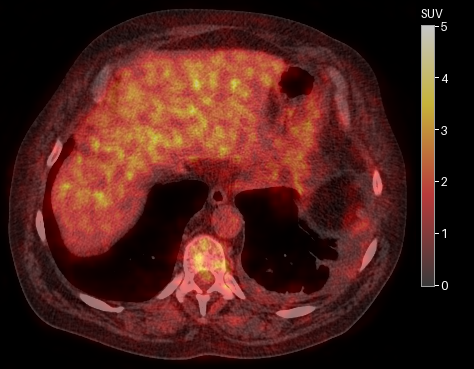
18F-FDG PET/CT, transverse slice; PET fused with CT.
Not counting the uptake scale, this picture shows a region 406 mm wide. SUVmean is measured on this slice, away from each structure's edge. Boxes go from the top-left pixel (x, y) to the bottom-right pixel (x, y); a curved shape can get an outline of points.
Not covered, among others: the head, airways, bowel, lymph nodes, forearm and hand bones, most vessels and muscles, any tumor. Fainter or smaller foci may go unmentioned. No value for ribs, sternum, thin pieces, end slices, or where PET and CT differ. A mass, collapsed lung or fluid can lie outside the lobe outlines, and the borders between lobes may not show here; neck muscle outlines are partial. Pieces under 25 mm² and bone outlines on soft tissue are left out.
Lower chest and upper abdomen.
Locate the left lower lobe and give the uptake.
At (235, 188) to (335, 292); SUVmean 0.2, well below the liver.
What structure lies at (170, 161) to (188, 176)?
Inferior vena cava.
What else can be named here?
Liver: (52, 51) to (286, 251); SUVmean 2.2
Stomach: (275, 64) to (318, 157); SUVmean 0.9, below the liver
Vertebrae (parts of two levels): (176, 235) to (232, 300) and (196, 294) to (209, 314); SUVmean 2.3
Aorta: (212, 204) to (244, 237); SUVmean 1.6, below the liver
Right deep back muscles: (128, 300) to (195, 334); SUVmean 1.1
Left deep back muscles: (209, 300) to (266, 336); SUVmean 1.0
Left ribs: (373, 172) to (381, 194) and (359, 241) to (375, 271) and (225, 273) to (244, 298) and (276, 308) to (314, 317)
Right ribs: (47, 140) to (61, 167) and (36, 212) to (44, 240) and (159, 273) to (182, 297) and (81, 295) to (123, 311)
Right lower lobe: outline (70, 138) (71, 150) (58, 166) (49, 189) (49, 205) (60, 240) (75, 257) (97, 257) (109, 251) (135, 227) (144, 213) (150, 192) (158, 184) (198, 181) (206, 186) (201, 207) (184, 223) (168, 282) (148, 299) (107, 299) (88, 293) (73, 284) (56, 262) (45, 233) (44, 200) (50, 172); SUVmean 0.3, well below the liver